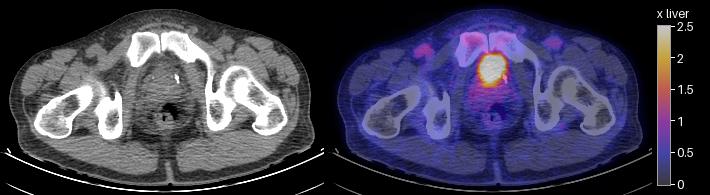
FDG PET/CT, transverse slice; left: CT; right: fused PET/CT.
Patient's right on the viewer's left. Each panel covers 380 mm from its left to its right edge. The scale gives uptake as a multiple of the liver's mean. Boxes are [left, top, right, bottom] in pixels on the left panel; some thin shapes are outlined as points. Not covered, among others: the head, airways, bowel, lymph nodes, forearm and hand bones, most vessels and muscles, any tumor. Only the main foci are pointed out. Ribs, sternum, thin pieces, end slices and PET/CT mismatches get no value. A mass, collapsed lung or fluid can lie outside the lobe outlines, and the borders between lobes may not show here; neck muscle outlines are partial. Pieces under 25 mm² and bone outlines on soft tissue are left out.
Pelvic level.
[{"structure": "urinary bladder", "location": "[155, 56, 175, 74]", "uptake": "peak over 2.5 x liver, where the scale ends"}, {"structure": "left femoral artery", "location": "[224, 37, 232, 48]"}, {"structure": "right femoral artery", "location": "[88, 45, 97, 54]"}, {"structure": "left femoral vein", "location": "[214, 38, 224, 48]"}, {"structure": "left gluteus maximus", "location": "[179, 132, 275, 170]", "uptake": "mean uptake 0.3 times the liver's"}, {"structure": "right gluteus maximus", "location": "[53, 137, 154, 172]", "uptake": "mean uptake 0.3 times the liver's"}, {"structure": "left iliopsoas", "location": "outline 242,45 250,46 257,53 267,82 262,81 254,66 236,61 236,50", "uptake": "mean uptake 0.2 times the liver's"}, {"structure": "right iliopsoas", "location": "[62, 61, 86, 84]", "uptake": "mean uptake 0.3 times the liver's"}, {"structure": "left acetabulum, ischium and pubic bone", "location": "outline 172,31 185,34 207,56 213,70 212,90 220,90 233,100 230,120 223,128 212,130 207,123 206,63 200,58 186,61 173,51 162,48 162,34", "uptake": "mean uptake 0.3 times the liver's"}, {"structure": "right ischium", "location": "[96, 93, 121, 138]", "uptake": "mean uptake 0.4 times the liver's"}, {"structure": "right pubic bone", "location": "[127, 32, 158, 66]", "uptake": "mean uptake 0.8 times the liver's"}, {"structure": "left femur", "location": "[219, 65, 286, 135]", "uptake": "mean uptake 0.1 times the liver's"}, {"structure": "right femur", "location": "[34, 84, 93, 138] and [101, 87, 105, 96]", "uptake": "mean uptake 0.2 times the liver's"}]